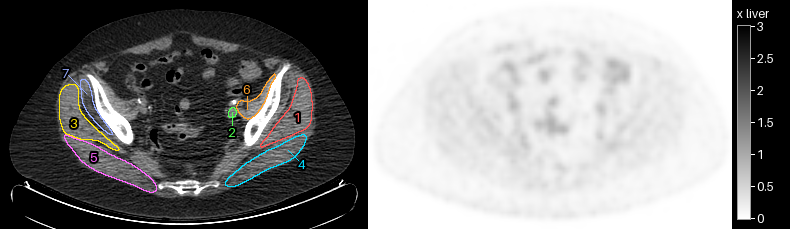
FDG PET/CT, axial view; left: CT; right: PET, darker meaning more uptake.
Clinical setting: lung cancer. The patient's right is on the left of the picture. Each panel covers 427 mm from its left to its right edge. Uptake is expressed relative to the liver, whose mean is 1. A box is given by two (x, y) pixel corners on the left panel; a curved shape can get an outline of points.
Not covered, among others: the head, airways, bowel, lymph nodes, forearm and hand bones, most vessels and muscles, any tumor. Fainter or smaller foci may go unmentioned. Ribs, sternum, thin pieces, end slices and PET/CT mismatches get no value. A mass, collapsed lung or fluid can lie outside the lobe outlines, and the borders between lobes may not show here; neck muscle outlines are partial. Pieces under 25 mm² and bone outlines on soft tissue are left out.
The slice passes through the pelvis.
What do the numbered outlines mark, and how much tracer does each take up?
1: left gluteus medius, about 0.3 x liver
2: left external iliac vein
3: right gluteus medius, about 0.3 x liver
4: left gluteus maximus, about 0.2 x liver
5: right gluteus maximus, about 0.2 x liver
6: left iliopsoas muscle, about 0.3 x liver
7: right gluteus minimus, about 0.3 x liver
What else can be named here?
Left external iliac artery: (230, 100)-(235, 104)
Right iliac artery: (139, 98)-(145, 104)
Right iliac vein: (140, 105)-(146, 113)
Left gluteus minimus: outline (287, 73) (296, 76) (295, 85) (286, 109) (267, 128) (266, 125) (280, 100) (281, 81); about 0.2 x liver
Right iliopsoas muscle: outline (100, 80) (121, 99) (136, 104) (136, 111) (131, 118) (121, 116) (112, 107); about 0.3 x liver
Left iliac bone: outline (285, 65) (288, 67) (281, 77) (278, 104) (257, 139) (246, 145) (246, 125) (264, 106) (274, 80); about 0.4 x liver
Right iliac bone: outline (88, 75) (97, 81) (110, 106) (129, 124) (132, 134) (129, 143) (119, 139) (99, 113) (94, 88); about 0.5 x liver
Sacrum: (159, 181)-(218, 194)